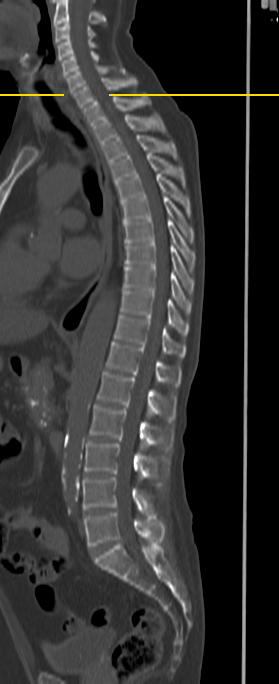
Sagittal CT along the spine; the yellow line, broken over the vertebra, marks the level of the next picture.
The line crosses the C7 vertebral body.
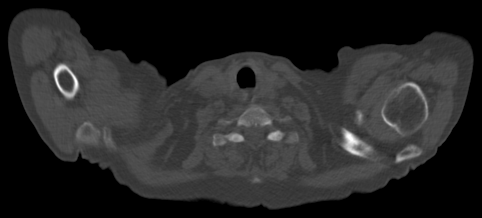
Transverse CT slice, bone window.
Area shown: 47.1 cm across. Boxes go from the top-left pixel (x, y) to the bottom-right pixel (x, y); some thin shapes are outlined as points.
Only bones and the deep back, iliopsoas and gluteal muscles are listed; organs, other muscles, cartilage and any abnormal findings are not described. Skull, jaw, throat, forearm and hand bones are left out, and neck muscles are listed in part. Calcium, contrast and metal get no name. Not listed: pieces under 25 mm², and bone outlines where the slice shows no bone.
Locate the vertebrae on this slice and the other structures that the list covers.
| Structure | Location |
|---|---|
| C7 vertebra | (218, 106) to (290, 125) and (268, 132) to (279, 140) and (231, 137) to (244, 140) |
| part of T1 | (212, 134) to (242, 145) and (288, 134) to (297, 142) and (272, 130) to (284, 139) |
| left clavicle | (341, 129) to (374, 156) |
| right clavicle | (104, 130) to (113, 145) |
| left humerus | (380, 82) to (427, 135) |
| right humerus | (53, 63) to (79, 100) |
| left scapula | (396, 144) to (420, 162) and (356, 112) to (362, 125) |
| right scapula | (77, 123) to (98, 143) |
| left deep back muscles (part) | (263, 144) to (291, 174) |
| right deep back muscles (part) | (215, 146) to (247, 171) |